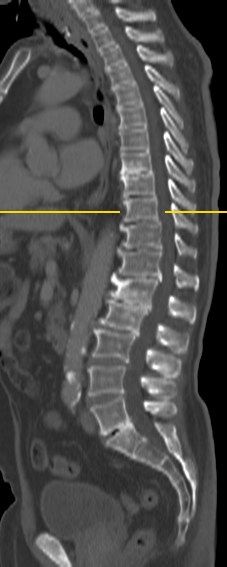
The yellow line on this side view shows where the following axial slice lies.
The line crosses the T10 vertebral body.
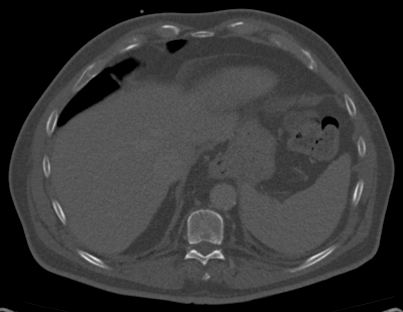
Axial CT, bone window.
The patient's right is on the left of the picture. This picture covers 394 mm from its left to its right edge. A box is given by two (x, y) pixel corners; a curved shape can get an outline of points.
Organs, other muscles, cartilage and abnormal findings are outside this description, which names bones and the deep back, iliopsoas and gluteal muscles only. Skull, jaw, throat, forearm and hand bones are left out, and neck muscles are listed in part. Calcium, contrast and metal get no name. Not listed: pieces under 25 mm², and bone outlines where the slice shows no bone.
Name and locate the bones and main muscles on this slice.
Part of T9 at (203, 272)-(208, 279). T10 vertebra: (188, 209)-(222, 244) and (185, 249)-(224, 264) and (228, 259)-(235, 267). Left 6th rib at (305, 52)-(316, 68). Left 7th rib at (345, 95)-(355, 116). Left 8th rib: (357, 137)-(364, 156). Left 9th rib: (353, 182)-(362, 205). The left 10th rib is at (288, 246)-(335, 271). Right 6th rib at (72, 65)-(98, 90). The right 7th rib is at (46, 111)-(56, 134). Right 8th rib at (43, 157)-(50, 176). Right 9th rib: (52, 202)-(65, 224). Right 10th rib: (79, 251)-(108, 268). The left deep back muscles are at (211, 262)-(267, 285). Right deep back muscles at (140, 262)-(199, 284).